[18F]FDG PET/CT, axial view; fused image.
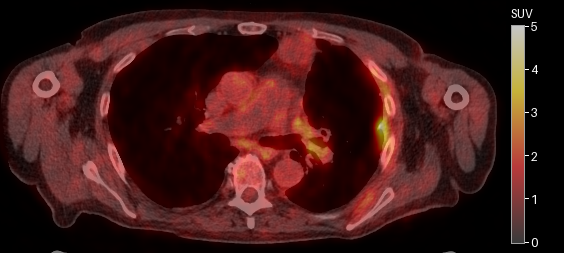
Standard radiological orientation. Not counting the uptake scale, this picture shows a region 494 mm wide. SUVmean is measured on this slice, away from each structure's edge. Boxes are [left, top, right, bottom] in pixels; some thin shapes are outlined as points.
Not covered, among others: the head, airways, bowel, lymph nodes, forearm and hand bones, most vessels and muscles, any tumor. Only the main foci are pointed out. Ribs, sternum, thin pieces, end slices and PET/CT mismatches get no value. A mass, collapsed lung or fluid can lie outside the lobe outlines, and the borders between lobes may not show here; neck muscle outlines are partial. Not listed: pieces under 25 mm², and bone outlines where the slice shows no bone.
Thoracic level.
[{"structure": "lower lobe of the left lung", "location": "[286, 138, 378, 211] and [291, 152, 299, 160]", "uptake": "mean SUV 0.5"}, {"structure": "lower lobe of the right lung", "location": "[137, 147, 237, 206]", "uptake": "mean SUV 0.5"}, {"structure": "upper lobe of the left lung", "location": "[303, 41, 380, 146]", "uptake": "mean SUV 0.4"}, {"structure": "upper lobe of the right lung", "location": "[109, 35, 276, 180]", "uptake": "mean SUV 0.4"}, {"structure": "aorta", "location": "[220, 72, 253, 104] and [274, 158, 303, 188]", "uptake": "mean SUV 1.7"}, {"structure": "pulmonary artery", "location": "[212, 73, 288, 134] and [323, 152, 330, 160]", "uptake": "mean SUV 1.4"}, {"structure": "left paraspinal muscles", "location": "[257, 210, 294, 231]", "uptake": "mean SUV 0.8"}, {"structure": "right paraspinal muscles", "location": "[204, 209, 243, 229]", "uptake": "mean SUV 0.8"}, {"structure": "left humerus", "location": "[444, 84, 468, 109]", "uptake": "mean SUV 0.7"}, {"structure": "right humerus", "location": "[33, 71, 59, 97]", "uptake": "mean SUV 0.9"}, {"structure": "left scapula", "location": "outline 389,187 393,191 392,198 371,216 348,229 347,226 362,218"}, {"structure": "right scapula", "location": "outline 88,161 95,165 104,183 118,195 134,216 129,215 123,209 108,189 86,176 83,167", "uptake": "mean SUV 1.2"}, {"structure": "sternum", "location": "[238, 22, 266, 34]"}, {"structure": "vertebrae (parts of two levels)", "location": "[217, 155, 271, 214] and [248, 218, 253, 228]", "uptake": "mean SUV 1.7"}, {"structure": "right ribs", "location": "[166, 27, 194, 35] and [114, 53, 134, 72] and [100, 93, 110, 115] and [109, 145, 126, 183]"}, {"structure": "left ribs", "location": "[314, 30, 342, 41] and [369, 62, 385, 81] and [385, 96, 394, 115] and [381, 138, 393, 171]"}]
There is a focus of increased uptake in the chest, left of the midline, next to the upper lobe of the left lung and a left rib (SUV up to 4.6 here), at [376, 118, 387, 144]. There is a focus of increased uptake in the chest, left of the midline (SUV up to 3.1 here), at [309, 145, 314, 150].